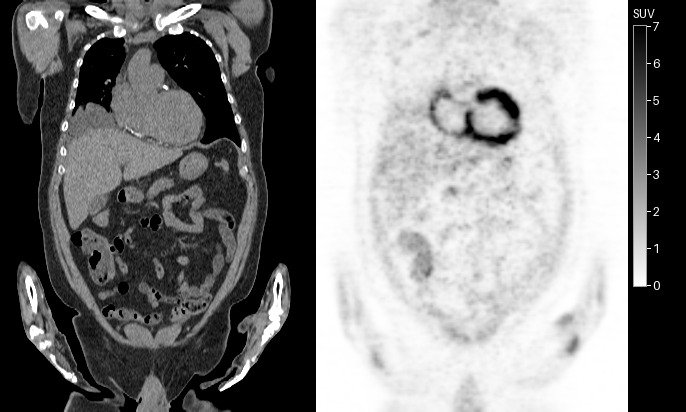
[18F]FDG PET/CT, coronal view; left: CT; right: PET, darker meaning more uptake.
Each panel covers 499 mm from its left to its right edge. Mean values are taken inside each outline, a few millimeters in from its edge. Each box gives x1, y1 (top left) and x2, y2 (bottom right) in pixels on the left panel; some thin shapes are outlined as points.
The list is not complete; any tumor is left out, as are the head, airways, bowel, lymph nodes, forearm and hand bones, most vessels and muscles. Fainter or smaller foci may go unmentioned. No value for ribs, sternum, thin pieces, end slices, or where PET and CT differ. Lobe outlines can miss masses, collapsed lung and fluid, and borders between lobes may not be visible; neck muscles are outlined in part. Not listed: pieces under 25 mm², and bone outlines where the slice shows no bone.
The plane lies in the front part of the trunk.
| Structure | Location | Uptake |
|---|---|---|
| gallbladder | x1=87 y1=195 x2=106 y2=214 | SUVmean 1.1, below the liver |
| liver | x1=63 y1=127 x2=181 y2=229 | SUVmean 1.5 |
| left lower lobe | x1=202 y1=107 x2=239 y2=145 | SUVmean 0.6, well below the liver |
| right middle lobe | x1=72 y1=77 x2=115 y2=115 | SUVmean 0.8, below the liver |
| left upper lobe | x1=154 y1=34 x2=231 y2=117 | SUVmean 0.7, below the liver |
| right upper lobe | x1=80 y1=37 x2=125 y2=78 | SUVmean 0.5, well below the liver |
| pancreas | x1=147 y1=178 x2=172 y2=198 | SUVmean 1.2, below the liver |
| stomach | x1=179 y1=152 x2=207 y2=179 and x1=129 y1=189 x2=142 y2=201 | SUVmean 1.6, similar to the liver |
| left thyroid lobe | x1=144 y1=6 x2=154 y2=14 | - |
| right thyroid lobe | x1=136 y1=4 x2=143 y2=16 | - |
| myocardium | outline 174,88 184,90 190,94 201,110 201,130 196,138 185,143 171,143 157,138 150,126 148,109 156,114 156,119 162,130 171,137 182,139 190,134 195,123 195,112 190,101 182,95 169,96 163,100 158,96 163,90 173,90 | SUVmean 7.0, well above the liver |
| right atrium | x1=112 y1=82 x2=143 y2=130 | SUVmean 2.3, above the liver |
| left ventricle | x1=149 y1=96 x2=194 y2=138 | SUVmean 2.2, above the liver |
| right ventricle | x1=133 y1=109 x2=160 y2=139 | SUVmean 3.0, well above the liver |
| aorta | x1=127 y1=49 x2=153 y2=104 | SUVmean 1.1, below the liver |
| pulmonary artery | x1=148 y1=66 x2=163 y2=85 | SUVmean 1.1, below the liver |
| left clavicle | x1=156 y1=4 x2=199 y2=29 | SUVmean 1.0 |
| right clavicle | x1=86 y1=6 x2=106 y2=18 and x1=112 y1=19 x2=120 y2=23 | SUVmean 0.5 |
| right humerus | x1=26 y1=9 x2=47 y2=31 | SUVmean 0.5 |
| right scapula | x1=55 y1=11 x2=62 y2=18 | - |
| right ribs | x1=113 y1=28 x2=121 y2=36 and x1=97 y1=34 x2=103 y2=38 and x1=84 y1=45 x2=90 y2=50 and x1=77 y1=60 x2=81 y2=66 and x1=74 y1=79 x2=76 y2=87 and x1=69 y1=101 x2=74 y2=109 and x1=62 y1=122 x2=67 y2=130 and x1=61 y1=146 x2=64 y2=154 and x1=58 y1=165 x2=64 y2=171 | - |
| left ribs | x1=174 y1=24 x2=181 y2=33 and x1=190 y1=32 x2=196 y2=36 and x1=205 y1=41 x2=210 y2=46 and x1=214 y1=54 x2=219 y2=61 and x1=221 y1=73 x2=225 y2=83 and x1=228 y1=94 x2=231 y2=102 and x1=235 y1=116 x2=239 y2=123 and x1=242 y1=139 x2=245 y2=151 | - |